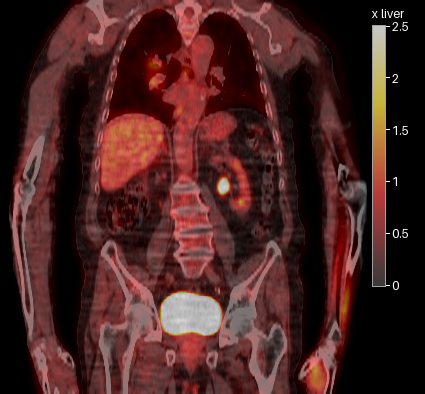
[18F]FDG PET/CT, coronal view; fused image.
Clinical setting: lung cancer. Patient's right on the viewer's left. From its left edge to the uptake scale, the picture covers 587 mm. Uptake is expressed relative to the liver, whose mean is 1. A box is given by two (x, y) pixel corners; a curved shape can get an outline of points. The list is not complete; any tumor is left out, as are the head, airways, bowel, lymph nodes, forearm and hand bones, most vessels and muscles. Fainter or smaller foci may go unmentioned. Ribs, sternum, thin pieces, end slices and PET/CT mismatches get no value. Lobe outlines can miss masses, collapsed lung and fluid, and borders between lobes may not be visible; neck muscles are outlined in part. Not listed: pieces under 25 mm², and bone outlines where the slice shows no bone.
The plane lies in the middle of the trunk.
[{"structure": "right adrenal gland", "location": "(159, 144)-(165, 152)"}, {"structure": "urinary bladder", "location": "(162, 300)-(219, 330)", "uptake": "peak over 2.5 x liver, where the scale ends"}, {"structure": "left kidney", "location": "outline (215, 156) (234, 156) (235, 159) (239, 159) (239, 165) (245, 172) (246, 180) (248, 181) (250, 197) (249, 209) (244, 215) (237, 215) (229, 205) (230, 197) (233, 200) (238, 200) (240, 196) (236, 172) (232, 168) (227, 168) (225, 162) (217, 162) (216, 165) (210, 165) (210, 159) (214, 159)", "uptake": "mean uptake 0.9 times the liver's"}, {"structure": "liver", "location": "(100, 113)-(162, 190)", "uptake": "here 1.0 times the whole liver's mean"}, {"structure": "left lower lobe", "location": "(206, 72)-(265, 115)", "uptake": "mean uptake 0.3 times the liver's"}, {"structure": "right lower lobe", "location": "(107, 91)-(172, 124)", "uptake": "mean uptake 0.3 times the liver's"}, {"structure": "right middle lobe", "location": "(111, 78)-(151, 105)", "uptake": "mean uptake 0.3 times the liver's"}, {"structure": "left upper lobe", "location": "(199, 13)-(258, 83)", "uptake": "mean uptake 0.2 times the liver's"}, {"structure": "right upper lobe", "location": "(116, 9)-(179, 80)", "uptake": "mean uptake 0.3 times the liver's"}, {"structure": "stomach", "location": "(199, 113)-(236, 140)", "uptake": "mean uptake 0.7 times the liver's"}, {"structure": "left atrium", "location": "(169, 91)-(189, 102)"}, {"structure": "aorta", "location": "(173, 91)-(205, 168) and (192, 34)-(213, 77)", "uptake": "mean uptake 0.7 times the liver's"}, {"structure": "left iliac vein", "location": "(204, 266)-(219, 284)"}, {"structure": "pulmonary artery", "location": "(212, 69)-(224, 80) and (155, 78)-(162, 83)"}, {"structure": "left deep back muscles", "location": "(199, 0)-(208, 2)"}, {"structure": "left gluteus medius", "location": "(265, 260)-(287, 321)", "uptake": "mean uptake 0.4 times the liver's"}, {"structure": "right gluteus medius", "location": "(89, 260)-(110, 327)", "uptake": "mean uptake 0.4 times the liver's"}, {"structure": "left gluteus minimus", "location": "(256, 278)-(267, 324)"}, {"structure": "right gluteus minimus", "location": "(105, 266)-(123, 321)", "uptake": "mean uptake 0.4 times the liver's"}, {"structure": "left iliopsoas", "location": "outline (204, 188) (210, 194) (222, 221) (225, 222) (232, 241) (233, 262) (230, 274) (236, 275) (242, 263) (245, 260) (250, 260) (251, 256) (263, 256) (263, 262) (259, 268) (256, 268) (250, 277) (243, 280) (242, 284) (238, 284) (237, 287) (231, 287) (228, 269) (224, 268) (223, 263) (220, 262) (215, 246) (215, 228) (210, 221) (210, 206) (202, 199)", "uptake": "mean uptake 0.3 times the liver's"}, {"structure": "right iliopsoas", "location": "outline (164, 206) (170, 222) (168, 249) (164, 262) (156, 275) (153, 287) (143, 287) (124, 268) (122, 260) (128, 263) (129, 266) (137, 266) (138, 269) (148, 268) (147, 253) (149, 244) (157, 230)", "uptake": "mean uptake 0.3 times the liver's"}, {"structure": "left ilium and acetabulum", "location": "outline (270, 241) (274, 241) (280, 250) (280, 255) (276, 256) (266, 274) (263, 275) (259, 285) (254, 300) (255, 318) (252, 321) (249, 318) (240, 318) (239, 321) (235, 321) (232, 327) (236, 331) (236, 343) (225, 343) (224, 346) (219, 346) (220, 328) (228, 309) (231, 291) (237, 285) (241, 285) (242, 281) (250, 278) (260, 268) (265, 259) (267, 244)", "uptake": "mean uptake 0.2 times the liver's"}, {"structure": "left inferior pubic (ischiopubic) ramus and ischium", "location": "(206, 350)-(217, 368)"}, {"structure": "right ilium and acetabulum", "location": "outline (106, 241) (113, 241) (119, 262) (123, 268) (132, 278) (138, 281) (139, 285) (146, 288) (151, 294) (161, 328) (160, 340) (148, 340) (152, 328) (150, 322) (143, 315) (125, 315) (126, 297) (122, 290) (122, 285) (108, 260) (103, 259) (101, 255) (101, 250)", "uptake": "mean uptake 0.4 times the liver's"}, {"structure": "right inferior pubic (ischiopubic) ramus and ischium", "location": "(166, 350)-(174, 365)"}, {"structure": "left femur", "location": "(229, 316)-(286, 393)", "uptake": "mean uptake 0.2 times the liver's"}, {"structure": "right femur", "location": "(99, 310)-(152, 393)", "uptake": "mean uptake 0.3 times the liver's"}, {"structure": "left humerus", "location": "(338, 163)-(347, 177) and (344, 191)-(349, 199)"}, {"structure": "right humerus", "location": "(20, 134)-(43, 196)", "uptake": "mean uptake 0.1 times the liver's"}, {"structure": "left scapula", "location": "outline (264, 3) (269, 3) (269, 8) (265, 15) (261, 16) (261, 21) (269, 28) (272, 46) (275, 47) (276, 44) (279, 44) (280, 47) (280, 52) (274, 52) (273, 55) (270, 52) (270, 34) (267, 28) (262, 27) (261, 24) (258, 24) (254, 18) (249, 18) (248, 15) (240, 15) (234, 8) (234, 6) (238, 6) (239, 9) (243, 9) (244, 13) (258, 13)"}, {"structure": "right scapula", "location": "outline (90, 0) (102, 0) (103, 12) (108, 19) (124, 19) (130, 9) (137, 9) (137, 12) (133, 12) (124, 21) (114, 21) (113, 24) (108, 24) (104, 28) (102, 43) (89, 43) (89, 34) (97, 34) (100, 30) (100, 22) (97, 16) (94, 15) (93, 9) (89, 8) (88, 5)", "uptake": "mean uptake 0.5 times the liver's"}, {"structure": "vertebrae (parts of 9 levels)", "location": "(185, 0)-(188, 2) and (175, 0)-(200, 8) and (176, 9)-(200, 27) and (180, 31)-(195, 43) and (174, 178)-(195, 187) and (171, 191)-(204, 212) and (174, 213)-(211, 234) and (177, 231)-(213, 252) and (177, 256)-(210, 277)", "uptake": "mean uptake 0.7 times the liver's"}, {"structure": "right ribs", "location": "(170, 13)-(176, 18) and (130, 16)-(139, 30) and (119, 41)-(124, 49) and (113, 56)-(118, 65) and (111, 72)-(115, 80) and (106, 91)-(112, 102) and (102, 109)-(107, 121) and (97, 134)-(102, 146) and (95, 156)-(99, 168) and (95, 184)-(99, 193)"}, {"structure": "left ribs", "location": "(201, 9)-(237, 18) and (248, 34)-(252, 43) and (253, 50)-(258, 58) and (256, 66)-(261, 74) and (260, 81)-(266, 93) and (265, 103)-(272, 118) and (273, 128)-(277, 143) and (277, 150)-(281, 165) and (279, 178)-(283, 187)"}]
Increased uptake in or close to the left kidney lies at (218, 178)-(228, 193); peak over 2.5 x liver, where the scale ends.